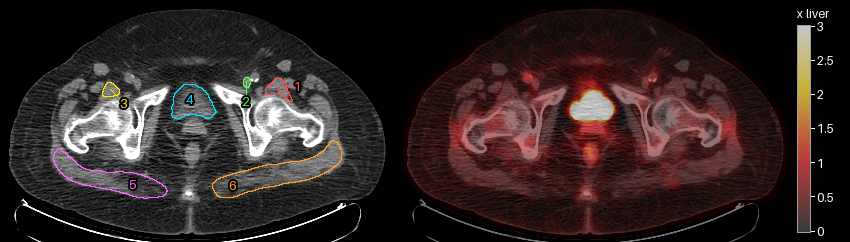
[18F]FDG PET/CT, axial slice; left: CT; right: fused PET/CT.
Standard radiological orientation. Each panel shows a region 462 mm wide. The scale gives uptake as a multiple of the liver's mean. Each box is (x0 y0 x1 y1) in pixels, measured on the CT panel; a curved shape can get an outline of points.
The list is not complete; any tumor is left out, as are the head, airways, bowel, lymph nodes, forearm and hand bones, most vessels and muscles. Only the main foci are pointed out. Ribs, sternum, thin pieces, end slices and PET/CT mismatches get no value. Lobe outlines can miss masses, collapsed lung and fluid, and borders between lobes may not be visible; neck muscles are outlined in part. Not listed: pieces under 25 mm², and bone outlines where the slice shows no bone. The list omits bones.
Pelvis.
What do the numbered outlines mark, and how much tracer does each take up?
1: left iliopsoas, mean uptake 0.3 times the liver's
2: left femoral vein
3: right iliopsoas
4: urinary bladder, peak above 3 times the liver's mean, the top of the scale
5: right gluteus maximus, mean uptake 0.3 times the liver's
6: left gluteus maximus, mean uptake 0.3 times the liver's
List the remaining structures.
Left femoral artery: (250 73 258 81)
Right femoral artery: (125 74 133 82)
Right femoral vein: (134 79 141 88)